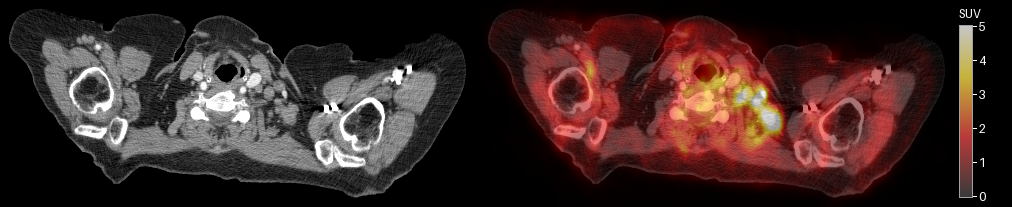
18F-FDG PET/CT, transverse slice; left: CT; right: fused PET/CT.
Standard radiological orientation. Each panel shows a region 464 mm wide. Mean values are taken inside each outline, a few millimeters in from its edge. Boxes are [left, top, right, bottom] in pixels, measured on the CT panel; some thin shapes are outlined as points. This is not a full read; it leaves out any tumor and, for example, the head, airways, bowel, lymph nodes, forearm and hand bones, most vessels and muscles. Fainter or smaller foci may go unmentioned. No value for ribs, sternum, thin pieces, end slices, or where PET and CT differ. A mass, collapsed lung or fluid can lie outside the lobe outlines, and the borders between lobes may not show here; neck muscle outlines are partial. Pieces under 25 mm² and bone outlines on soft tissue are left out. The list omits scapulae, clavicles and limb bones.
Level of the middle cervical spine.
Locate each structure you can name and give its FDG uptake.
[{"structure": "left paraspinal muscles (part)", "location": "[226, 126, 249, 147]", "uptake": "mean SUV 1.9"}, {"structure": "right paraspinal muscles (part)", "location": "[184, 123, 206, 142]", "uptake": "mean SUV 2.1"}, {"structure": "cervical vertebrae (parts of two levels)", "location": "[195, 92, 246, 111] and [193, 108, 203, 113] and [190, 111, 206, 119] and [235, 111, 248, 118] and [236, 115, 248, 122]", "uptake": "mean SUV 2.6"}]
Focal uptake in the middle of the neck, far left of the midline, at [256, 87, 301, 130]: peak above the display maximum of SUV 5.